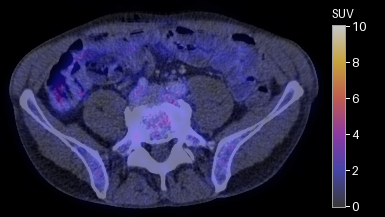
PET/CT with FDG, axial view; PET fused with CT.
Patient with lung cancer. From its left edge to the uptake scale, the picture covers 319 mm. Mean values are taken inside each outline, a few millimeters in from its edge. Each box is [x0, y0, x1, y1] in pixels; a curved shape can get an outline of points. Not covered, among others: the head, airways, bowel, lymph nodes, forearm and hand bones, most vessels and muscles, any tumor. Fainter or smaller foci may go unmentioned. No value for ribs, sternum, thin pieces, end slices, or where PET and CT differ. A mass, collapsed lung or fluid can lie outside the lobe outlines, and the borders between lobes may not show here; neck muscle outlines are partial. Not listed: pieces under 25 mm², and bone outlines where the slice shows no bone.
Pelvic level.
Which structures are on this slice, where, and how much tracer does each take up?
Anatomy and uptake:
- Left iliac artery: [166, 81, 186, 94]
- Right iliac artery: [138, 78, 146, 86]
- Left common iliac vein: [146, 84, 166, 96]
- Right common iliac vein: [129, 86, 143, 102]
- Left deep back muscles: [170, 166, 209, 200]; SUVmean 0.7
- Right deep back muscles: [112, 166, 157, 203]; SUVmean 0.7
- Left gluteus medius: outline 292,104 297,106 296,119 285,137 260,162 245,170 235,170 235,157 244,144; SUVmean 0.7
- Right gluteus medius: outline 26,115 79,158 86,171 85,179 43,153 24,123; SUVmean 0.6
- Left psoas: [189, 77, 229, 128]; SUVmean 0.7
- Left iliacus: outline 275,98 274,105 259,119 239,130 223,133 224,127 241,115 270,103; SUVmean 0.7
- Right psoas: [84, 91, 123, 136]; SUVmean 0.6
- Right iliacus: outline 44,109 61,123 79,126 93,138 94,143 84,142 58,130 47,119
- Left ilium: outline 292,80 302,87 302,94 237,147 229,163 225,188 215,191 212,166 218,143 224,137 253,126 273,111 287,83; SUVmean 1.8
- Right ilium: outline 24,89 32,92 43,116 58,131 97,152 108,177 105,197 98,196 92,188 83,160 24,110 20,103; SUVmean 1.7
- Sacrum: [209, 141, 213, 148]
- Vertebra: [114, 104, 203, 188]; SUVmean 2.0